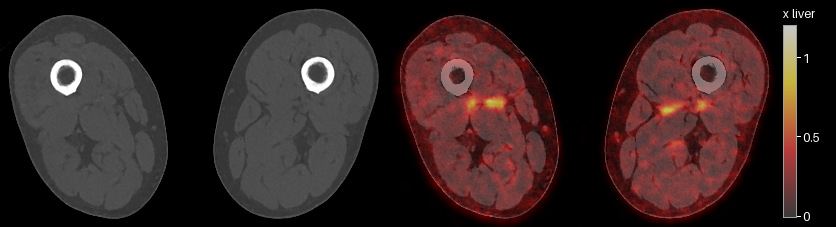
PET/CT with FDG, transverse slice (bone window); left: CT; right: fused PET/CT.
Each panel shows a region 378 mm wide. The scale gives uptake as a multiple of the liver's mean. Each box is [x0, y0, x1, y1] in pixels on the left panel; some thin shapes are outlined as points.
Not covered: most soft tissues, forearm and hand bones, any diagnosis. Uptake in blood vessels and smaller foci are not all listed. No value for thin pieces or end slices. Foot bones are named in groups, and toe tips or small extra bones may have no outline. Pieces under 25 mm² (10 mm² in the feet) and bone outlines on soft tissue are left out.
The slice passes through the thighs.
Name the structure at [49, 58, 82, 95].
Right femur, mean uptake 0.1 times the liver's.
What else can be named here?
Left femur: [301, 54, 336, 92]; mean uptake 0.1 times the liver's